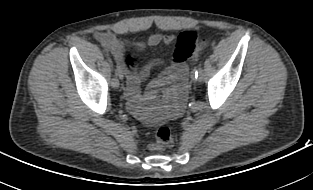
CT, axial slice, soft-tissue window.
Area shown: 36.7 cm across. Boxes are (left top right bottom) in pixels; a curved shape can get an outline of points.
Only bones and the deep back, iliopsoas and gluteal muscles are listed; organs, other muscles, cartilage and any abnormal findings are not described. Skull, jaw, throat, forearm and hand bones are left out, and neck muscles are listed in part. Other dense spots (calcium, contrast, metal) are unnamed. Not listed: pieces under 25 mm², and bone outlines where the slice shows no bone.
The slice passes through the pelvis.
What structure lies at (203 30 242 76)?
Left iliopsoas.
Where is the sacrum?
At (142 154 188 170) and (127 155 140 163).
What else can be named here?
Left gluteus minimus: outline 253,42 261,46 255,74 241,94 233,99 232,94 245,68 248,47
Right ilium: (69 47 107 113)
Left gluteus maximus: (192 109 270 164)
Right gluteus maximus: (38 110 123 165)
Right gluteus minimus: (55 49 83 106)
Left gluteus medius: (225 46 282 117)
Left ilium: outline 246,32 249,38 239,77 223,102 213,108 208,95 209,81 228,63
Right gluteus medius: (29 54 64 113)
Right iliopsoas: (69 38 109 78)